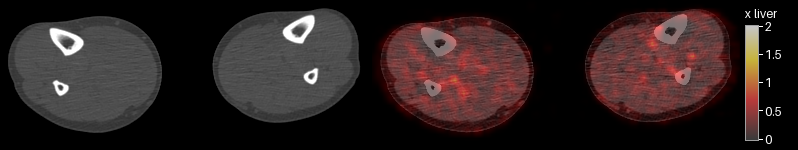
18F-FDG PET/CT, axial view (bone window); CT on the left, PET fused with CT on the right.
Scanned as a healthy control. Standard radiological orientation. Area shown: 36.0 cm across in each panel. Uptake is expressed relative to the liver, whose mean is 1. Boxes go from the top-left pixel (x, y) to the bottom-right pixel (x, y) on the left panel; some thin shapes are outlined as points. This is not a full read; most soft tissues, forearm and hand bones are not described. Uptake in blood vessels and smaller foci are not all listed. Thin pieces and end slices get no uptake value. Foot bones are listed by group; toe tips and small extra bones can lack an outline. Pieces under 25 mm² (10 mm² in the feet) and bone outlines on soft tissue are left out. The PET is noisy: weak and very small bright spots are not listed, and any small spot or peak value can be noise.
The slice passes through the lower legs.
On this slice:
- Left fibula: (303, 67) to (318, 84)
- Right fibula: (52, 79) to (68, 96)
- Left tibia: (282, 14) to (315, 44); about 0.1 x liver
- Right tibia: (49, 27) to (84, 56); about 0.1 x liver